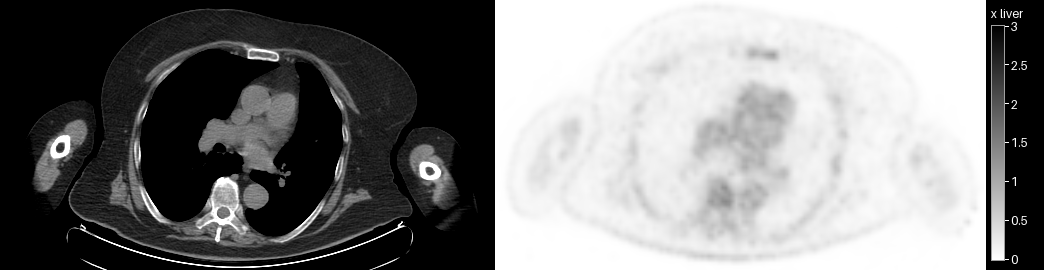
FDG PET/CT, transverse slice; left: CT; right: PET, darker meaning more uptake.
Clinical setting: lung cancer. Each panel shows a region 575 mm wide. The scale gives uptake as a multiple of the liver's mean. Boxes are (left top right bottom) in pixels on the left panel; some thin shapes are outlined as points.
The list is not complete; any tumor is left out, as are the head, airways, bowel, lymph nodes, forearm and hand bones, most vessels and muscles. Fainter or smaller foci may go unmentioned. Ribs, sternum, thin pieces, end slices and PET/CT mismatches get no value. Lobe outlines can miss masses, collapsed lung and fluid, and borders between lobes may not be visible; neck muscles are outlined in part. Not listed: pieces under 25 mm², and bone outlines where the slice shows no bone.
Thoracic level.
Anatomy and uptake:
Left lower lobe: (247 156 337 234) and (275 158 282 168); mean uptake 0.2 times the liver's
Right lower lobe: (141 139 241 220); mean uptake 0.2 times the liver's
Right middle lobe: (178 129 200 143)
Left upper lobe: (276 62 342 164); mean uptake 0.2 times the liver's
Right upper lobe: (141 50 277 143); mean uptake 0.2 times the liver's
Left atrium: (244 138 263 158)
Aorta: (240 84 269 114) and (243 183 268 210); mean uptake 0.9 times the liver's
Pulmonary artery: outline 284,93 289,94 294,101 293,115 286,127 264,127 234,143 215,142 211,139 211,133 225,126 242,126 262,119 274,97; mean uptake 0.9 times the liver's
Left deep back muscles: (222 227 247 243)
Right deep back muscles: (191 224 215 236)
Left humerus: (420 161 440 179); mean uptake 0.2 times the liver's
Right humerus: (50 135 70 157); mean uptake 0.2 times the liver's
Sternum: (247 47 279 60)
Vertebrae (parts of two levels): (196 179 244 233) and (215 226 220 240); mean uptake 1.1 times the liver's
Right ribs: (158 65 176 82) and (138 106 146 120) and (134 142 139 167) and outline 141,188 144,189 153,205 167,222 159,221 150,212 143,199 and (206 201 209 209)
Left ribs: (332 91 342 109) and (342 127 347 142) and (334 157 342 180) and outline 320,202 323,202 323,204 316,216 299,233 281,242 271,240 283,237 298,227 310,216